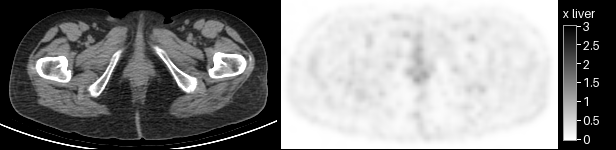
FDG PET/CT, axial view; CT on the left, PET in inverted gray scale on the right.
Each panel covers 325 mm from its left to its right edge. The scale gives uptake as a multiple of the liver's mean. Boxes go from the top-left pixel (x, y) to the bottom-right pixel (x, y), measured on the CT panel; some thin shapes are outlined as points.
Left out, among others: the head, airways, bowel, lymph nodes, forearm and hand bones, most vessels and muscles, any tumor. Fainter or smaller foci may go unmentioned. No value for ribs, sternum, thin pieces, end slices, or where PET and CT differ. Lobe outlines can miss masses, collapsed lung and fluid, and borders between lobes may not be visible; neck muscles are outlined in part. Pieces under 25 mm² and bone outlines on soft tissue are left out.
Pelvic level.
On this slice:
- Left gluteus maximus: (171, 82) to (239, 117); mean uptake 0.2 times the liver's
- Right gluteus maximus: (34, 80) to (107, 115); mean uptake 0.2 times the liver's
- Left iliopsoas: (206, 47) to (214, 54)
- Left inferior pubic (ischiopubic) ramus and ischium: outline (155, 47) (162, 50) (179, 70) (196, 80) (192, 91) (187, 92) (178, 85) (169, 68) (155, 51); mean uptake 0.3 times the liver's
- Right inferior pubic (ischiopubic) ramus and ischium: outline (118, 51) (121, 52) (120, 55) (103, 89) (97, 96) (92, 96) (88, 88) (104, 73) (111, 58)
- Left femur: (210, 52) to (246, 77); mean uptake 0.2 times the liver's
- Right femur: (35, 56) to (70, 81); mean uptake 0.2 times the liver's